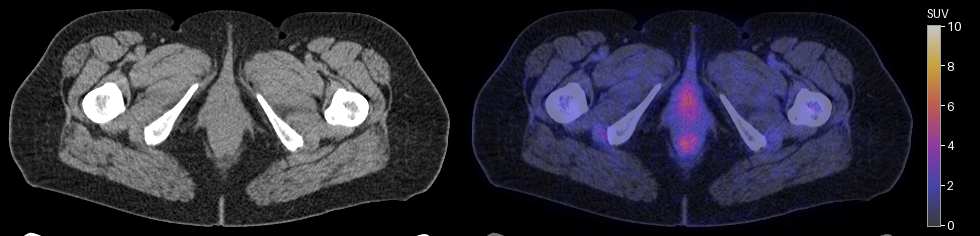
FDG PET/CT, axial view; CT on the left, PET fused with CT on the right.
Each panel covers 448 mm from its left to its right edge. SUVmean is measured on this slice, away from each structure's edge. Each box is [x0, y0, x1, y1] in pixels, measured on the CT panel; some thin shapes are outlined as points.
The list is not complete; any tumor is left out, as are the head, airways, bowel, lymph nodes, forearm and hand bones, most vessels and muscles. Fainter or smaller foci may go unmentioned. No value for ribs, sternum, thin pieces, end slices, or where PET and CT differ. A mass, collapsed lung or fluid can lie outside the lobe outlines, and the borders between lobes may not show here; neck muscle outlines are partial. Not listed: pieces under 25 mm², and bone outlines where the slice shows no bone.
Pelvis.
Left gluteus maximus, [251, 132, 384, 203], SUVmean about 0.7. The right gluteus maximus is at [65, 127, 191, 199], SUVmean about 0.7. Left iliopsoas: [331, 84, 336, 89]. Right iliopsoas at [111, 72, 122, 83]. The left inferior pubic (ischiopubic) ramus and ischium are at outline 257,93 264,98 271,111 301,137 301,145 289,149 282,142 262,104 258,102, SUVmean about 1.1. Right inferior pubic (ischiopubic) ramus and ischium outline 194,84 197,84 196,89 177,113 165,139 146,142 146,127 173,109: SUVmean about 1.3. Left femur, [325, 89, 368, 126], SUVmean about 1.5. Right femur, [82, 83, 124, 123], SUVmean about 1.6.
There is also increased uptake at [221, 95, 227, 105] (peak SUV 5.1 in this picture), outside the named organs.